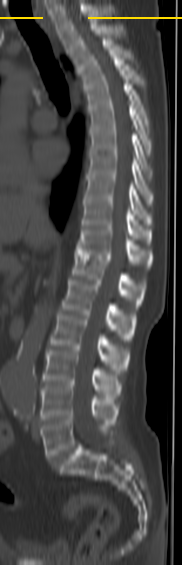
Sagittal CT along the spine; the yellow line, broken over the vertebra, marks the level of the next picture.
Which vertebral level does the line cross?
The line runs through the body of T1.
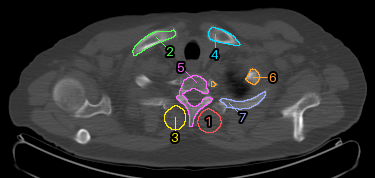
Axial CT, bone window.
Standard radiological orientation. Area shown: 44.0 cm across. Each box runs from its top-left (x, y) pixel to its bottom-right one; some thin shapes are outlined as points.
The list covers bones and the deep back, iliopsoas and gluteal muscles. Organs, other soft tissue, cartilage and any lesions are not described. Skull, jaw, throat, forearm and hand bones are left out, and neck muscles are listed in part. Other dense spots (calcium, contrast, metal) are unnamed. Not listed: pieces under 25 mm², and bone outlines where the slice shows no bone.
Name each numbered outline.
1: left deep back muscles
2: right clavicle
3: right deep back muscles
4: left clavicle
5: T1 vertebra
6: left 1st rib
7: left 2nd rib
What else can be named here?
Part of T2: (213, 103) to (225, 113) and (163, 99) to (172, 108)
Right 1st rib: (136, 74) to (150, 87) and (170, 79) to (180, 84)
Right 2nd rib: (142, 98) to (164, 105)
Right humerus: (52, 76) to (86, 113)
Left scapula: (280, 90) to (320, 140)
Right scapula: (71, 95) to (111, 117) and (73, 128) to (89, 143)